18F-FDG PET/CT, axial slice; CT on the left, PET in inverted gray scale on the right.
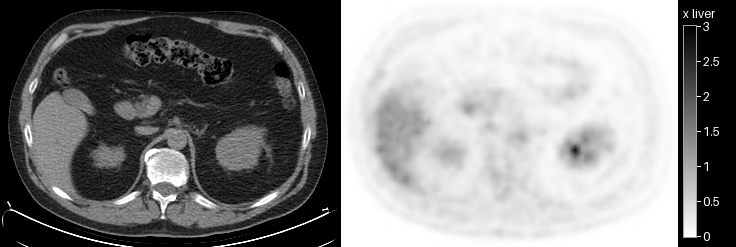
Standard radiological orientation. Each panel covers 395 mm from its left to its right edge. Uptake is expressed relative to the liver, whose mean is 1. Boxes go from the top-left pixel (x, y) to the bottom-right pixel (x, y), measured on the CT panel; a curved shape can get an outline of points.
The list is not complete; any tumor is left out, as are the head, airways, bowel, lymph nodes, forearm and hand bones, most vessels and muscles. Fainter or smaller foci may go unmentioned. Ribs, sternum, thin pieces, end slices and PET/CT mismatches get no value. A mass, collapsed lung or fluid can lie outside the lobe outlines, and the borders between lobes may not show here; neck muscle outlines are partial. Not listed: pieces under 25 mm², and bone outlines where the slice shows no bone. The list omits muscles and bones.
Abdomen.
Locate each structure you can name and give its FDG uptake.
| Structure | Location | Uptake |
|---|---|---|
| left adrenal gland | (196, 125) to (206, 135) | - |
| gallbladder | (63, 89) to (92, 112) | mean uptake 0.6 times the liver's |
| left kidney | (215, 126) to (264, 170) | mean uptake 1.1 times the liver's |
| right kidney | (92, 144) to (124, 166) | - |
| liver | (32, 91) to (87, 193) | here 1.1 times the whole liver's mean |
| pancreas | (133, 94) to (150, 117) | mean uptake 0.6 times the liver's |
| aorta | (166, 129) to (186, 148) | mean uptake 0.8 times the liver's |
| inferior vena cava | (134, 126) to (157, 134) | - |
| portal and splenic vein | (147, 97) to (160, 115) | - |
Increased uptake in or close to the left kidney lies at (231, 146) to (237, 154); peak uptake 2.8 times the liver's mean.